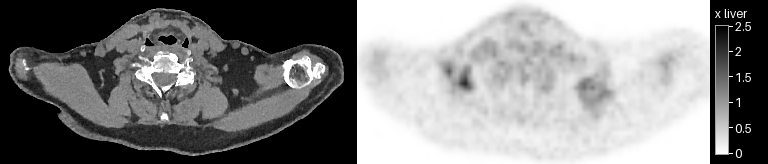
18F-FDG PET/CT, transverse slice; left: CT; right: PET, darker meaning more uptake.
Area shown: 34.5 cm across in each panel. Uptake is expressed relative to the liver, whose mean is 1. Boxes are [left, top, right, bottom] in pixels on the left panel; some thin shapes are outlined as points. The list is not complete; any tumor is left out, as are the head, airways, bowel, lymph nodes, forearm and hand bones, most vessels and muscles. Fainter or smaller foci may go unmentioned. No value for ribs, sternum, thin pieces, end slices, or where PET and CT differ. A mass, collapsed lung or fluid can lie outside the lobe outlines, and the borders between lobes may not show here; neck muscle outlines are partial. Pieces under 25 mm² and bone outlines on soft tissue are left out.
Lower neck.
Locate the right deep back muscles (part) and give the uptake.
At [132, 97, 153, 115]; mean uptake 0.4 times the liver's.
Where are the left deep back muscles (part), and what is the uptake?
At [174, 99, 196, 120]; mean uptake 0.4 times the liver's.
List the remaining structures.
Right clavicle: [23, 56, 40, 74]
Cervical vertebrae (parts of two levels): [134, 53, 191, 86] and outline 186,72 194,72 195,75 192,76 191,80 178,80 166,93 165,103 168,120 160,120 163,111 163,96 158,87 171,86 181,73 and [178, 81, 191, 85]; mean uptake 0.7 times the liver's
Left scapula: [313, 63, 329, 83]
Left clavicle: [273, 58, 312, 88]; mean uptake 0.5 times the liver's
A focus of increased uptake lies in the lower neck, far right of the midline, at [102, 73, 113, 88]; peak uptake 2.1 times the liver's mean.